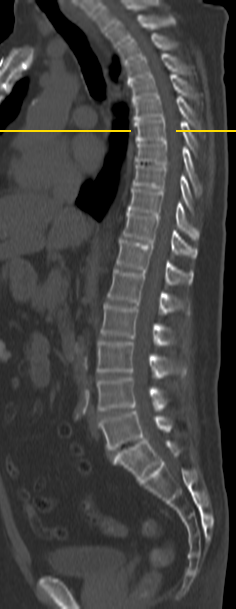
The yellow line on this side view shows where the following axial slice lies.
The line crosses the T7 vertebral body.
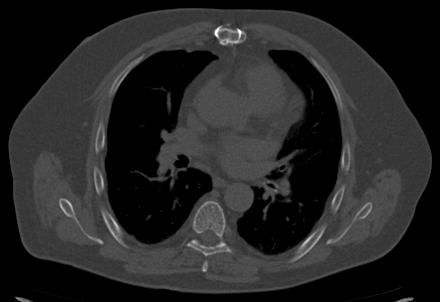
Axial CT, bone window.
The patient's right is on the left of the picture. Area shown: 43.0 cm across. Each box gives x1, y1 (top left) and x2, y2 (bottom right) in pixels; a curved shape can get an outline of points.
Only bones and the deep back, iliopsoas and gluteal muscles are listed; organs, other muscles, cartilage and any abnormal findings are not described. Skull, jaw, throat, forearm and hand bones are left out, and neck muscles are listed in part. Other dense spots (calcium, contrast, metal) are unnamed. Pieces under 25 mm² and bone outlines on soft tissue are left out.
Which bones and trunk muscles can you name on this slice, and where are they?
Part of T6: x1=202 y1=260 x2=207 y2=270. T7 vertebra at x1=187 y1=200 x2=232 y2=255. Left 4th rib at x1=313 y1=60 x2=341 y2=109. Left 5th rib at x1=342 y1=143 x2=349 y2=173. The left 6th rib is at x1=331 y1=186 x2=343 y2=213. The left 7th rib is at outline 324,227 315,244 304,255 295,261 290,261 296,255 300,245 311,234. The right 4th rib is at x1=110 y1=57 x2=141 y2=95. Right 5th rib at x1=96 y1=123 x2=104 y2=153. The right 6th rib is at x1=94 y1=168 x2=102 y2=195. The right 7th rib is at x1=102 y1=211 x2=127 y2=247. Sternum: x1=215 y1=25 x2=245 y2=44. The left scapula is at x1=328 y1=202 x2=371 y2=243. Right scapula at outline 61,198 70,202 82,228 89,235 101,240 100,243 89,238 76,221 63,212 59,205. Left deep back muscles at x1=211 y1=254 x2=250 y2=275. Right deep back muscles: x1=165 y1=250 x2=199 y2=269.